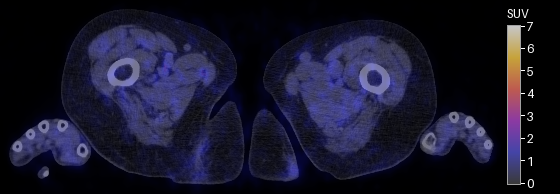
18F-FDG PET/CT, transverse slice; PET fused with CT.
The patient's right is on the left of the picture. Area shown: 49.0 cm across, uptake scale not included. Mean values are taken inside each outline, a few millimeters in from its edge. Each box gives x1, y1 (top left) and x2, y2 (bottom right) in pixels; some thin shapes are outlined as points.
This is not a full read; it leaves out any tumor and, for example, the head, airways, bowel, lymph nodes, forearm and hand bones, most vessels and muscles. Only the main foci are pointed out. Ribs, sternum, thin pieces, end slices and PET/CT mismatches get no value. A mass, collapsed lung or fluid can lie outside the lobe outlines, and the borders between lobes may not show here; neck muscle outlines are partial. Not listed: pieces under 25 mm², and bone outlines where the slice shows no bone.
Upper thighs.
[{"structure": "left gluteus maximus", "location": "x1=333 y1=108 x2=374 y2=148", "uptake": "SUVmean 0.7"}, {"structure": "right gluteus maximus", "location": "x1=119 y1=97 x2=169 y2=143", "uptake": "SUVmean 0.7"}, {"structure": "left femur", "location": "x1=359 y1=63 x2=389 y2=94", "uptake": "SUVmean 0.8"}, {"structure": "right femur", "location": "x1=107 y1=57 x2=139 y2=85", "uptake": "SUVmean 0.7"}]